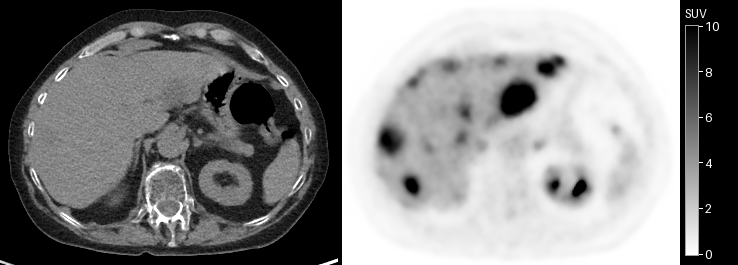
PET/CT with FDG, transverse slice; left: CT; right: PET, darker meaning more uptake.
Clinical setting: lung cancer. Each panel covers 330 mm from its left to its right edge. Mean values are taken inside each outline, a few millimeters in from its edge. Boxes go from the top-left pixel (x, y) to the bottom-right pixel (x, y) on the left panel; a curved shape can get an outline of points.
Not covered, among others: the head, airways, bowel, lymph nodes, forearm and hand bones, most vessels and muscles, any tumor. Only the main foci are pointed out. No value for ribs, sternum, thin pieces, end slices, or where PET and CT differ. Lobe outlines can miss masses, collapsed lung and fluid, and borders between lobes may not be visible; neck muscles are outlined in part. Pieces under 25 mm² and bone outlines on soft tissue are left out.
Abdomen.
The left adrenal is at (193, 137) to (210, 147). The right adrenal is at (133, 138) to (141, 168). Left kidney (199, 160) to (252, 205): mean SUV 5.4. Right kidney at (111, 194) to (121, 204). Liver, outline (144, 51) (209, 54) (196, 56) (191, 62) (192, 75) (201, 80) (216, 76) (225, 64) (225, 58) (229, 68) (207, 82) (201, 88) (200, 96) (195, 81) (184, 74) (169, 74) (150, 94) (138, 94) (138, 98) (146, 98) (135, 98) (135, 102) (147, 102) (138, 102) (137, 105) (150, 106) (143, 118) (145, 124) (135, 131) (132, 159) (118, 184) (86, 207) (71, 207) (56, 201) (37, 173) (33, 157) (34, 132) (34, 147) (40, 156) (53, 159) (64, 149) (64, 133) (52, 120) (41, 121) (36, 127) (37, 115) (48, 94) (77, 63) (91, 55) (127, 57) and (154, 120) to (164, 128), mean SUV 3.2. Pancreas: (228, 140) to (254, 156). Spleen (262, 140) to (300, 204): mean SUV 2.0. Stomach with its contents, (202, 71) to (240, 137), mean SUV 1.2; within 1 cm of its outline or inside it: SUV up to 10.0 here. Aorta, (158, 131) to (183, 157), mean SUV 2.6. IVC: (136, 123) to (157, 136). Left paraspinal muscles, (180, 221) to (238, 244), mean SUV 0.8. Right paraspinal muscles (99, 226) to (165, 244): mean SUV 0.9. Vertebrae (parts of two levels), (146, 166) to (189, 229) and (169, 239) to (174, 246), mean SUV 1.4. Right ribs: (79, 48) to (89, 57) and (55, 69) to (66, 80) and (38, 93) to (45, 103) and (29, 123) to (32, 135) and (30, 169) to (41, 189) and (61, 213) to (80, 226). The left ribs are at (253, 52) to (265, 62) and (278, 76) to (287, 85) and (295, 99) to (301, 109) and (304, 129) to (310, 142) and (292, 175) to (304, 192) and (246, 216) to (268, 225).
On PET there is increased uptake at (204, 176) to (218, 194) and (225, 175) to (247, 200), in or next to the left kidney (brightest of these: peak above the display maximum of SUV 10).
There is increased uptake at (147, 76) to (193, 122), (35, 123) to (63, 157), (59, 173) to (80, 197), (193, 55) to (222, 75), (113, 100) to (130, 122) and (100, 60) to (117, 72) (brightest of these: peak above the display maximum of SUV 10).